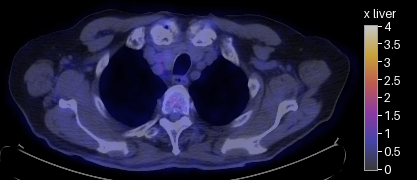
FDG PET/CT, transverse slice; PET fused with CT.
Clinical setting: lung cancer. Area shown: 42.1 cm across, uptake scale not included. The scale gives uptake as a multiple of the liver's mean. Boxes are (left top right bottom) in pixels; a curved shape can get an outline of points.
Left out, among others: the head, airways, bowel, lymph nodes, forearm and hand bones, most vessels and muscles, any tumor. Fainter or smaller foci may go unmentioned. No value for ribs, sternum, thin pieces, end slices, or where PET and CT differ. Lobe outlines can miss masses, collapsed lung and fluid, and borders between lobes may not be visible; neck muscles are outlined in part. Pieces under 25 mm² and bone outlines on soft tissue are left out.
Level of the thoracic inlet.
Anatomy and uptake:
- Left upper lobe: (190 57 247 124); mean uptake 0.2 times the liver's
- Right upper lobe: (100 48 165 125); mean uptake 0.2 times the liver's
- Left thyroid lobe: (180 44 202 61)
- Right thyroid lobe: (164 45 180 69)
- Left deep back muscles: (179 129 202 148); mean uptake 0.4 times the liver's
- Right deep back muscles: (147 129 169 149); mean uptake 0.4 times the liver's
- Left clavicle: (191 27 214 46); mean uptake 0.5 times the liver's
- Right clavicle: (151 26 173 44); mean uptake 0.4 times the liver's
- Left scapula: outline 290,99 295,101 296,109 285,112 278,124 261,139 260,143 264,148 262,151 253,153 244,147 232,147 223,151 223,145 229,138 255,136 267,130 274,123 279,104; mean uptake 0.4 times the liver's
- Right scapula: outline 61,99 75,100 80,123 99,138 123,141 126,151 99,150 96,140 79,125 75,112 69,107 60,106
- Sternum: (167 22 177 32) and (190 24 198 34)
- Vertebrae (parts of three levels): (168 85 186 93) and (161 93 190 153) and (160 119 166 123) and (145 128 156 137); mean uptake 0.8 times the liver's
- Right ribs: (126 36 142 49) and (96 54 107 76) and (95 97 105 115) and (130 115 158 136)
- Left ribs: (222 48 237 64) and (248 78 258 97) and (232 111 250 126)